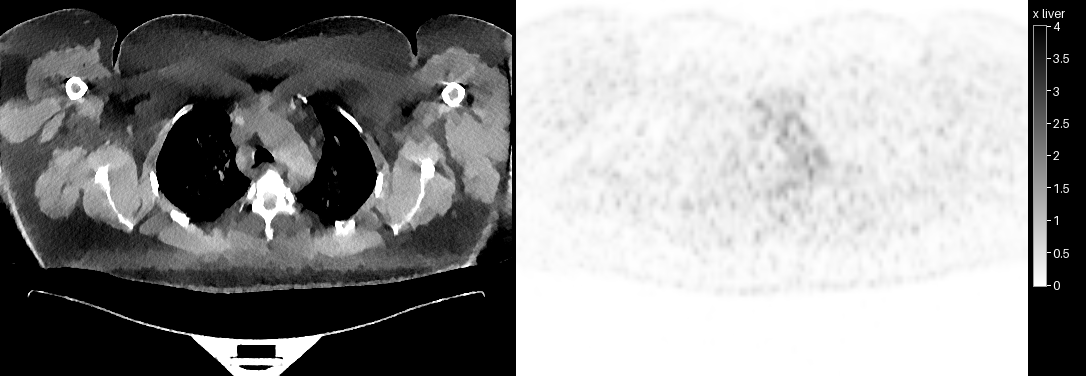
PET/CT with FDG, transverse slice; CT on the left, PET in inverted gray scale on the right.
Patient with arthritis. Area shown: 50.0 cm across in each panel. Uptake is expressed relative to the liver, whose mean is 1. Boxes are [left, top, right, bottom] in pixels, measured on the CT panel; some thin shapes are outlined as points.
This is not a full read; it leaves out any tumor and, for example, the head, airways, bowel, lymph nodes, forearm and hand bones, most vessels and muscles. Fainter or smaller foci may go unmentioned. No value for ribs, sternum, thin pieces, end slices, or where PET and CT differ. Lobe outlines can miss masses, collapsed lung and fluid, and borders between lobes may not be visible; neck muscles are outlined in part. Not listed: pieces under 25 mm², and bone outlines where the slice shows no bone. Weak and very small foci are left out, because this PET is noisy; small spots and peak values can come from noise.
Chest.
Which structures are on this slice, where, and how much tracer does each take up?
[{"structure": "left upper lobe", "location": "[298, 103, 377, 223]", "uptake": "mean uptake 0.3 times the liver's"}, {"structure": "right upper lobe", "location": "[155, 101, 249, 220]", "uptake": "mean uptake 0.3 times the liver's"}, {"structure": "aorta", "location": "[259, 115, 314, 185]", "uptake": "mean uptake 0.9 times the liver's"}, {"structure": "left deep back muscles", "location": "[274, 215, 307, 240]", "uptake": "mean uptake 0.3 times the liver's"}, {"structure": "right deep back muscles", "location": "[231, 213, 263, 241]", "uptake": "mean uptake 0.4 times the liver's"}, {"structure": "left humerus", "location": "[444, 81, 464, 106]", "uptake": "mean uptake 0.4 times the liver's"}, {"structure": "right humerus", "location": "[66, 75, 86, 99]", "uptake": "mean uptake 0.5 times the liver's"}, {"structure": "left scapula", "location": "outline 422,160 432,161 433,176 424,186 423,200 417,211 409,222 396,232 394,226 408,216 421,194"}, {"structure": "right scapula", "location": "outline 100,167 105,167 109,196 114,208 124,220 131,223 131,228 121,222 113,211 103,187 96,183 95,174"}, {"structure": "vertebrae (parts of two levels)", "location": "[252, 172, 289, 225] and [267, 232, 272, 239]", "uptake": "mean uptake 0.9 times the liver's"}, {"structure": "right ribs", "location": "[174, 105, 191, 120] and [151, 172, 157, 194] and [244, 184, 254, 201] and [171, 210, 187, 226]"}, {"structure": "left ribs", "location": "[340, 108, 360, 131] and [375, 172, 382, 197] and [286, 190, 295, 205] and [335, 219, 354, 232]"}]